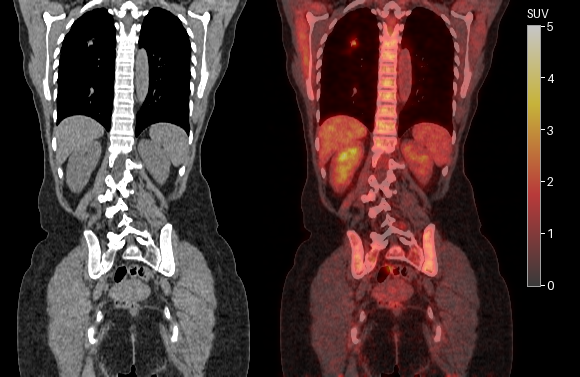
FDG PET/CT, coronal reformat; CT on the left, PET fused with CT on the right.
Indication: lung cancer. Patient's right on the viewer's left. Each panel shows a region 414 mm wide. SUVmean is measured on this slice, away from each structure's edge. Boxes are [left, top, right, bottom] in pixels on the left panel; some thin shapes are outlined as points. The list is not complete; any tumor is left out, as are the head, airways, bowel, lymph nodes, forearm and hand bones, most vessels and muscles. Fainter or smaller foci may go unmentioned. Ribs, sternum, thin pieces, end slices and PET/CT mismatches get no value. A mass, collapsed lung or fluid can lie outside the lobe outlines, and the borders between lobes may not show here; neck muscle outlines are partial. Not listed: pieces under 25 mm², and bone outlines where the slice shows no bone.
The plane lies in the back part of the trunk.
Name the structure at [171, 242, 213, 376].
Left gluteus maximus, mean SUV 0.5.
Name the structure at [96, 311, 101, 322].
Right pelvic bone.
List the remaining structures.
Aorta: [135, 47, 148, 106]; mean SUV 1.3
Right psoas muscle: [94, 156, 106, 192]
Right scapula: outline 44,11 48,11 52,17 65,15 62,20 60,18 50,24 47,34 47,85 49,98 45,97 43,87 46,72 46,24 43,18; mean SUV 1.4
Left kidney: [138, 139, 169, 183]; mean SUV 1.9
Left ischium: [171, 324, 176, 340]
Right ribs: [80, 0, 100, 12] and [108, 9, 113, 12] and [66, 19, 72, 29] and [115, 23, 118, 29] and [57, 34, 62, 44] and [116, 36, 118, 40] and [54, 49, 58, 57] and [53, 60, 58, 68] and [54, 73, 56, 83] and [54, 90, 56, 100] and [53, 111, 56, 121] and [52, 137, 54, 149] and [59, 169, 61, 177]
Right gluteus maximus: [48, 248, 89, 376]; mean SUV 0.5
Right iliac bone: [83, 231, 103, 278]; mean SUV 1.9
Left paraspinal muscles: [128, 176, 162, 230] and [132, 0, 145, 7]; mean SUV 0.7
Lower lobe of the left lung: [135, 32, 190, 134]; mean SUV 0.5
Lower lobe of the right lung: [57, 45, 114, 130]; mean SUV 0.5
Right kidney: [66, 141, 101, 192]; mean SUV 2.5
Left pelvic bone: [165, 306, 169, 318]
Vertebrae (parts of 16 levels): [120, 2, 136, 10] and [114, 9, 124, 16] and [132, 11, 141, 18] and [119, 23, 126, 37] and [128, 24, 134, 37] and [118, 38, 134, 50] and [116, 51, 132, 63] and [116, 64, 132, 74] and [115, 77, 132, 87] and [114, 90, 132, 102] and [112, 103, 132, 117] and [110, 118, 132, 134] and [108, 135, 132, 153] and [109, 154, 117, 166] and [126, 159, 132, 168] and [105, 171, 131, 196] and [99, 189, 110, 202] and [130, 189, 132, 192] and [108, 199, 126, 217] and [105, 208, 108, 217] and [118, 214, 131, 226] and outline 127,225 132,229 140,231 141,233 146,231 146,235 136,232 128,232 124,233 119,239 113,239 108,233 119,234 126,228; mean SUV 2.3
Left ribs: [142, 11, 146, 14] and [179, 15, 186, 23] and [136, 24, 139, 29] and [187, 28, 193, 38] and [135, 38, 137, 42] and [191, 43, 195, 52] and [191, 56, 195, 65] and [191, 68, 195, 78] and [190, 83, 193, 95] and [190, 101, 192, 115] and [189, 131, 192, 143] and [179, 167, 184, 175]
Liver: [55, 114, 103, 164]; mean SUV 2.1
Right ischium: [88, 328, 95, 342]
Sacrum: [123, 236, 160, 269] and [102, 240, 123, 271]; mean SUV 1.8
Spleen: [149, 122, 188, 166]; mean SUV 1.8
Upper lobe of the left lung: [141, 8, 190, 55]; mean SUV 0.4
Upper lobe of the right lung: [61, 9, 115, 53]; mean SUV 0.5
Right paraspinal muscles: [96, 218, 115, 230] and [111, 0, 123, 7]; mean SUV 0.7
Left scapula: outline 206,9 209,13 204,39 204,61 207,76 201,97 198,97 197,88 201,76 204,26 196,16 190,16 187,11 195,15 201,15; mean SUV 1.1
Left iliac bone: [159, 223, 174, 275]; mean SUV 2.2
Right gluteus medius: [80, 238, 87, 267]
Left gluteus medius: [172, 231, 181, 260]
On PET there is increased uptake at [79, 154, 81, 157], in or next to the right kidney (SUV up to 4.1 here).